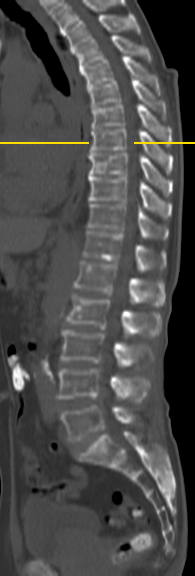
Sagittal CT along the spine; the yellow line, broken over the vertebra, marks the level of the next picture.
The line runs through the body of T8.
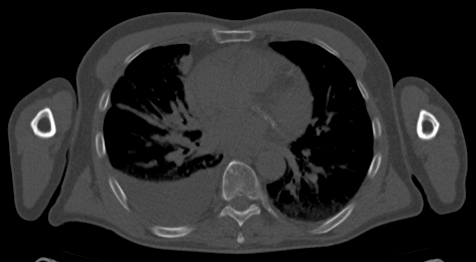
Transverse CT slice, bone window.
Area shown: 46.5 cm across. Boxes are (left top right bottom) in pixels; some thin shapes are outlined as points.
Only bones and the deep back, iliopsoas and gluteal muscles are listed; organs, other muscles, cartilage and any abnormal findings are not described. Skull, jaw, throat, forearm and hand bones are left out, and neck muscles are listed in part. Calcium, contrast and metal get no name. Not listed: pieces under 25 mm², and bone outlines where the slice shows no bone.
[{"structure": "part of T7", "location": "(237 234 242 242)"}, {"structure": "T8", "location": "(222 161 261 200) and (219 206 259 225)"}, {"structure": "left rib 4", "location": "(318 41 338 55)"}, {"structure": "left rib 5", "location": "(358 81 367 100)"}, {"structure": "left rib 6", "location": "(373 119 380 138)"}, {"structure": "left rib 7", "location": "(367 153 380 177)"}, {"structure": "left rib 8", "location": "outline 352,204 351,211 340,223 324,232 310,232"}, {"structure": "left rib 9", "location": "(260 195 273 213)"}, {"structure": "right rib 4", "location": "(124 46 147 63)"}, {"structure": "right rib 5", "location": "(99 92 109 111)"}, {"structure": "right rib 6", "location": "(96 133 104 157)"}, {"structure": "right rib 7", "location": "(110 179 129 211)"}, {"structure": "right rib 8", "location": "(153 224 197 237)"}, {"structure": "sternum", "location": "(215 29 254 42)"}, {"structure": "left humerus", "location": "(416 109 439 140)"}, {"structure": "right humerus", "location": "(30 107 56 138)"}, {"structure": "left paraspinal muscles", "location": "(245 218 284 238)"}, {"structure": "right paraspinal muscles", "location": "(199 218 235 238)"}]